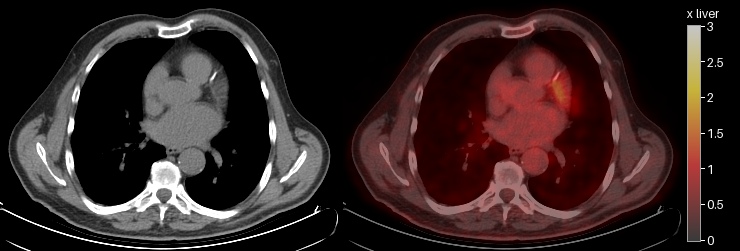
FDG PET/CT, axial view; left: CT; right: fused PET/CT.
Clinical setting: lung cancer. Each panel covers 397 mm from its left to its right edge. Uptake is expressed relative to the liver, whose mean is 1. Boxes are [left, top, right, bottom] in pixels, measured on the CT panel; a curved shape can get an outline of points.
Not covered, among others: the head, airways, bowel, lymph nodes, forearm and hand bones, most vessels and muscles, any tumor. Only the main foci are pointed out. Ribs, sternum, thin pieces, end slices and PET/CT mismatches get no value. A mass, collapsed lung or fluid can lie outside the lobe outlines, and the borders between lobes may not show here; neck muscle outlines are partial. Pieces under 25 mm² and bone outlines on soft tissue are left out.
The slice passes through the chest.
Lower lobe of the left lung [186, 137, 269, 209]: about 0.4 x liver. The lower lobe of the right lung is at [72, 135, 164, 205], about 0.4 x liver. The middle lobe of the right lung is at [72, 40, 172, 139], about 0.3 x liver. Upper lobe of the left lung [191, 30, 268, 142]: about 0.3 x liver. Upper lobe of the right lung [90, 39, 171, 74]: about 0.2 x liver. The heart muscle is at [214, 85, 225, 97]. Left atrium [156, 106, 217, 145]: about 0.8 x liver. Right atrium, [143, 69, 162, 108], about 0.6 x liver. Right ventricle [178, 52, 211, 84]: about 0.7 x liver. Aorta at [178, 149, 205, 175] and [165, 80, 194, 98]. Left paraspinal muscles [166, 208, 203, 226]: about 0.3 x liver. Right paraspinal muscles, [124, 207, 158, 224], about 0.3 x liver. The left scapula is at [281, 152, 305, 181]. Right scapula: [36, 143, 64, 184]. Sternum: [159, 22, 190, 37]. Vertebrae (parts of two levels) at outline 166,162 177,168 175,198 189,212 182,212 173,203 167,202 172,197 172,191 167,187 160,187 154,193 158,202 138,211 139,204 153,193 154,164 and [160, 207, 166, 218]. The right ribs are at [86, 58, 96, 73] and [72, 87, 79, 103] and [68, 118, 73, 134] and [66, 151, 73, 174] and outline 148,183 150,193 126,210 99,213 89,208 83,201 85,199 103,208 118,206 138,196. The left ribs are at [250, 52, 257, 63] and [261, 82, 268, 99] and [269, 121, 275, 143] and [259, 164, 270, 191] and outline 181,185 190,199 204,208 217,212 233,210 236,212 227,217 216,217 193,210 177,194.